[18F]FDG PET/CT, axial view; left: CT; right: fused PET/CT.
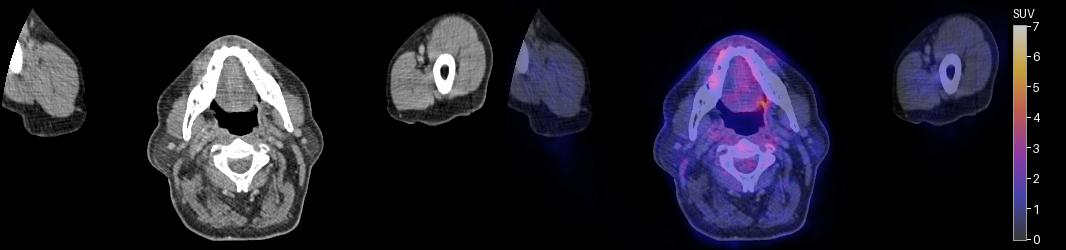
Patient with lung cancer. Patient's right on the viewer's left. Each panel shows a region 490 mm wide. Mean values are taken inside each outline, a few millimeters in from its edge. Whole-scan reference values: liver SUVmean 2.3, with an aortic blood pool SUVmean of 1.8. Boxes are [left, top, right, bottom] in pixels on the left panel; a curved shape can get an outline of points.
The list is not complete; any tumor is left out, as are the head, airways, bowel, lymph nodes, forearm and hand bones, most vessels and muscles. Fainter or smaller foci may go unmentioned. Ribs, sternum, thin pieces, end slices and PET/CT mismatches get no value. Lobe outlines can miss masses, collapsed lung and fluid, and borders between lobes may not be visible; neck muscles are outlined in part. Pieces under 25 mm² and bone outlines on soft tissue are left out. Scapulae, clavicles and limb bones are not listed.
Level of the upper cervical spine.
Cervical vertebra, [212, 139, 268, 190], mean SUV 2.0.
A focus of increased uptake lies at the level of the upper neck, left of the midline, in front of the spine, at [251, 97, 263, 109]; SUV up to 4.0 here. Focal uptake at the level of the upper neck, over 4 cm in front of the spine, at [213, 52, 216, 58]: SUV up to 3.5 here.